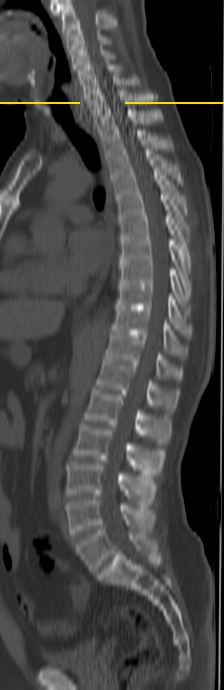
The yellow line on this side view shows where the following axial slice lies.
The slice is at C7.
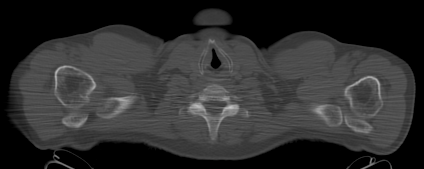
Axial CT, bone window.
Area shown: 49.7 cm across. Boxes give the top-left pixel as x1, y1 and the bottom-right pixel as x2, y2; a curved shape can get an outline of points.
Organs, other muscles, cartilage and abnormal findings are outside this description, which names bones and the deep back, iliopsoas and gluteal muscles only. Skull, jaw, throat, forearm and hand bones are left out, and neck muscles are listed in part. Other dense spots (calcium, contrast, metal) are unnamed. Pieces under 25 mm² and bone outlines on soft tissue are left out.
Anatomy:
C7: outline 233,105 238,107 237,113 227,115 220,121 216,137 212,139 206,120 194,113 194,109 203,107 215,116 and x1=189 y1=85 x2=240 y2=104
Part of T1: x1=179 y1=104 x2=196 y2=115 and x1=241 y1=110 x2=248 y2=116
Left clavicle: x1=310 y1=105 x2=342 y2=124
Right clavicle: x1=97 y1=96 x2=134 y2=117
Left humerus: x1=344 y1=75 x2=382 y2=118
Right humerus: x1=54 y1=65 x2=95 y2=109
Left scapula: x1=343 y1=111 x2=371 y2=132
Right scapula: x1=63 y1=108 x2=86 y2=126
Left paraspinal muscles (part): x1=220 y1=118 x2=246 y2=141
Right paraspinal muscles (part): x1=179 y1=116 x2=205 y2=138